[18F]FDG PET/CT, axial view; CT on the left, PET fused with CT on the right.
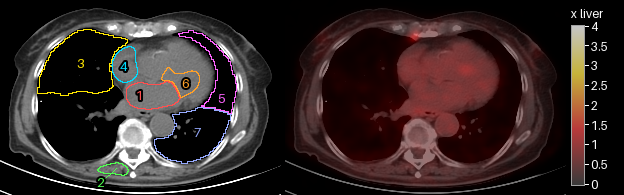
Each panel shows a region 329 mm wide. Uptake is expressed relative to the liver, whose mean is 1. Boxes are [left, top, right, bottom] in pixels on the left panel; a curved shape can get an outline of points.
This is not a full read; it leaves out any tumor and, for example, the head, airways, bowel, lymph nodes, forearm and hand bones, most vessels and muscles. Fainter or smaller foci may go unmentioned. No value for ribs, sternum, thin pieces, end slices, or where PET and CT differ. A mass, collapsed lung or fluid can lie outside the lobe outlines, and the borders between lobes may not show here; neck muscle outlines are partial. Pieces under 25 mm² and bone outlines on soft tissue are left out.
The slice passes through the chest.
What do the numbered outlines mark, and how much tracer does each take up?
1: left atrium, mean uptake 0.8 times the liver's
2: right deep back muscles, mean uptake 0.4 times the liver's
3: right middle lobe, mean uptake 0.2 times the liver's
4: right atrium, mean uptake 0.8 times the liver's
5: left upper lobe, mean uptake 0.2 times the liver's
6: left ventricle, mean uptake 0.7 times the liver's
7: left lower lobe, mean uptake 0.3 times the liver's
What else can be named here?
Right lower lobe: [39, 87, 125, 160]; mean uptake 0.3 times the liver's
Myocardium: [169, 58, 211, 104]
Right ventricle: [161, 40, 198, 62]; mean uptake 0.7 times the liver's
Aorta: [150, 112, 173, 137] and [141, 56, 155, 72]; mean uptake 0.8 times the liver's
Left deep back muscles: [137, 164, 171, 176]; mean uptake 0.4 times the liver's
Left scapula: [232, 132, 244, 142]
Sternum: [130, 24, 152, 36]
Vertebrae (parts of three levels): outline 129,120 138,121 148,130 149,134 143,144 144,152 148,156 139,156 141,144 145,136 141,128 131,123 122,132 121,125 and [121, 135, 140, 147] and [120, 151, 126, 156] and [119, 156, 148, 168] and [130, 172, 134, 177]
Right ribs: [48, 38, 61, 49] and [34, 61, 43, 78] and [32, 96, 37, 115] and [41, 138, 63, 162] and [103, 142, 121, 161]
Left ribs: [219, 44, 232, 60] and [236, 75, 241, 92] and [230, 107, 237, 126] and [201, 138, 227, 165] and [146, 143, 174, 166]